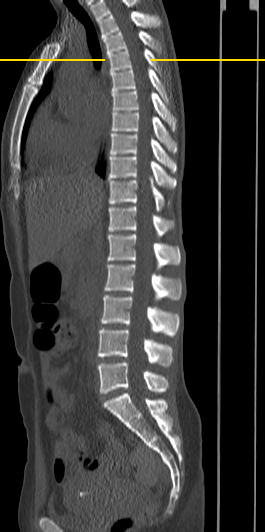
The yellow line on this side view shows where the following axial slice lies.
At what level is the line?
Level: T5.
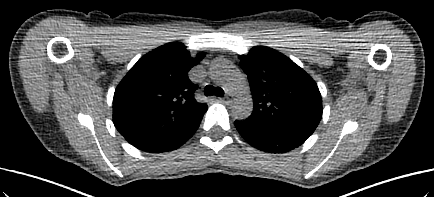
Transverse CT slice, soft-tissue window.
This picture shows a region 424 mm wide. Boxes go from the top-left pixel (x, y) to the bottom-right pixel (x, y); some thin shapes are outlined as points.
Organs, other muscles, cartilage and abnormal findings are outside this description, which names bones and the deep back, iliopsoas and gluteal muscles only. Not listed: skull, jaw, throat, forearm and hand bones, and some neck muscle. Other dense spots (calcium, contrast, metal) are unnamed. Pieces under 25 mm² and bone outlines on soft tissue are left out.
On this slice:
T5 vertebra: (204, 105) to (228, 130) and (200, 137) to (231, 151)
Left 2nd rib: (291, 55) to (302, 67)
Left 3rd rib: (318, 83) to (325, 96)
Left 4th rib: (323, 106) to (328, 122)
Left 5th rib: (301, 135) to (316, 151)
Right 2nd rib: (127, 55) to (139, 68)
Right 3rd rib: (107, 88) to (114, 105)
Right 4th rib: (107, 120) to (114, 136)
Right 5th rib: (123, 145) to (143, 158)
Sternum: (189, 32) to (244, 52)
Left humerus: (368, 44) to (391, 70)
Right humerus: (47, 36) to (73, 63)
Left scapula: outline (349, 120) (356, 122) (356, 128) (346, 134) (331, 155) (306, 177) (332, 151) (345, 123)
Right scapula: outline (79, 113) (90, 116) (94, 134) (101, 150) (121, 175) (108, 165) (91, 132) (79, 121)
Left deep back muscles: (220, 146) to (250, 164)
Right deep back muscles: (183, 146) to (213, 164)